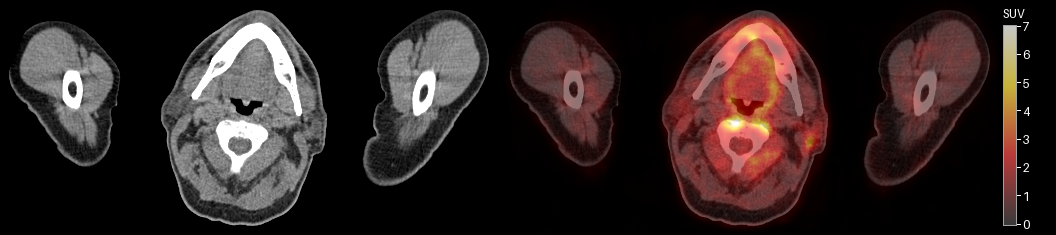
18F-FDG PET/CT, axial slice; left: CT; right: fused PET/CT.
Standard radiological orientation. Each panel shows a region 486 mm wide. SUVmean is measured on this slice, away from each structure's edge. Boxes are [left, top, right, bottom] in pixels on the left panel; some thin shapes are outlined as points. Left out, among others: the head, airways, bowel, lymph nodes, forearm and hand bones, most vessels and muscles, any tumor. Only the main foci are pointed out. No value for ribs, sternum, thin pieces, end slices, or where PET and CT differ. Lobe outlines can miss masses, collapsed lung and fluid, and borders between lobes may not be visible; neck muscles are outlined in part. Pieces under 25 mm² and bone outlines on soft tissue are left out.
Level of the upper cervical spine.
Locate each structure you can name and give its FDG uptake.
On this slice:
Left humerus: [412, 69, 435, 115]; SUVmean about 0.7
Right humerus: [63, 69, 82, 109]; SUVmean about 0.7
Cervical vertebra: [217, 120, 267, 171]
Increased uptake at the level of the upper neck, left of the midline, next to the spine covers [220, 25, 278, 134] (peak over SUV 7, where the scale ends). A focus of increased uptake lies at the level of the upper neck, far left of the midline, at [305, 137, 312, 147]; peak SUV 4.4 in this picture. There is a focus of increased uptake at the level of the upper neck, right of the midline, in front of the spine (peak SUV 3.9 in this picture), at [226, 94, 234, 103]. There is a focus of increased uptake at the level of the upper neck, over 4 cm in front of the spine, near the midline (peak SUV 3.6 in this picture), at [239, 64, 246, 71]. A focus of increased uptake lies at the level of the upper neck, right of the midline, in front of the spine, at [227, 79, 231, 86]; peak SUV 3.5 in this picture.